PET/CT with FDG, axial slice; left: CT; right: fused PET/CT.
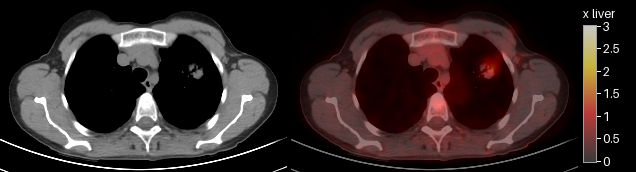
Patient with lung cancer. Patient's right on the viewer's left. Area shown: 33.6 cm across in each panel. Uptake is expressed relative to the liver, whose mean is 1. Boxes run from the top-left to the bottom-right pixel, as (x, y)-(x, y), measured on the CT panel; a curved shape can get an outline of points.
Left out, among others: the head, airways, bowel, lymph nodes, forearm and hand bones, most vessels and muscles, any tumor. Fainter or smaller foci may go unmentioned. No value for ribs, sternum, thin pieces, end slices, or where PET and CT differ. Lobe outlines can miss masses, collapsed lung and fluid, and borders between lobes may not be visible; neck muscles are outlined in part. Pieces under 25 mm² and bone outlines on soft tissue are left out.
The slice passes through the chest.
| Structure | Location | Uptake |
|---|---|---|
| left upper lobe | (153, 36)-(221, 128) | mean uptake 0.3 times the liver's |
| right upper lobe | (66, 36)-(144, 132) | mean uptake 0.2 times the liver's |
| left deep back muscles | (151, 133)-(173, 150) | mean uptake 0.4 times the liver's |
| right deep back muscles | (117, 134)-(143, 150) | mean uptake 0.4 times the liver's |
| left scapula | outline (243, 95) (250, 95) (251, 98) (244, 102) (239, 116) (222, 133) (221, 141) (204, 142) (197, 146) (199, 141) (215, 137) (236, 117) (240, 111) | - |
| right scapula | outline (37, 97) (45, 99) (49, 118) (57, 126) (72, 139) (87, 141) (90, 148) (82, 144) (66, 147) (66, 136) (49, 122) (44, 106) (35, 100) | - |
| sternum | (120, 28)-(166, 45) | - |
| vertebrae (parts of two levels) | (142, 94)-(149, 98) and (135, 98)-(156, 120) and outline (155, 126) (159, 127) (160, 130) (149, 140) (147, 150) (142, 138) (132, 131) (131, 128) (136, 127) (143, 131) (148, 131) | mean uptake 0.8 times the liver's |
| right ribs | (64, 47)-(74, 75) and (62, 95)-(67, 107) and (74, 122)-(88, 135) | - |
| left ribs | (212, 53)-(222, 73) and (221, 89)-(226, 102) and (202, 115)-(217, 130) | - |